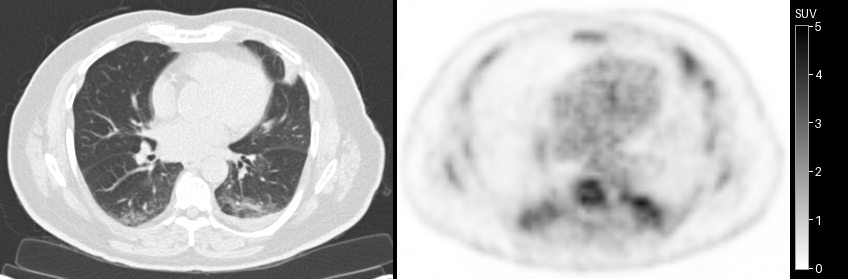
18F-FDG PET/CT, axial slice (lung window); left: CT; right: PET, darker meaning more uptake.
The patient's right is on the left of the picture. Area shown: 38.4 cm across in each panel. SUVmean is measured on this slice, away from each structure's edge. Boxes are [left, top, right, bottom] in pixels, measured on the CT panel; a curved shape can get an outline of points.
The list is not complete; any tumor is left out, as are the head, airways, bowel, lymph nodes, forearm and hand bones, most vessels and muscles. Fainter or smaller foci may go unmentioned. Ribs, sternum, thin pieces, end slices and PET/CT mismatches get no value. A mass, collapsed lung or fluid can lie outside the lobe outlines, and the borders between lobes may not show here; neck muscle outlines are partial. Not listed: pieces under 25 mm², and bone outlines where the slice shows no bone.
Chest.
Left lower lobe, [214, 142, 307, 226], SUVmean about 0.8 away from the focus. Right lower lobe, [82, 153, 182, 226], SUVmean about 0.9. Right middle lobe, [73, 42, 178, 169], SUVmean about 0.3. The left upper lobe is at [236, 41, 310, 151], SUVmean about 0.6. The right upper lobe is at [122, 41, 141, 46]. Myocardium, outline 239,62 256,65 264,72 269,84 269,98 252,128 233,132 228,125 246,118 256,106 259,97 256,78 249,72 239,72 221,97 211,97 207,89 225,70, SUVmean about 1.4. Left atrium [160, 116, 224, 158]: SUVmean about 1.7. Right atrium, [150, 78, 175, 118], SUVmean about 1.3. Left ventricle [202, 73, 258, 126]: SUVmean about 1.7. Right ventricle, [180, 52, 238, 89], SUVmean about 1.4. The aorta is at [177, 89, 202, 118] and [202, 156, 227, 181], SUVmean about 1.7. The left deep back muscles are at [197, 229, 236, 251], SUVmean about 1.1. Right deep back muscles, [148, 226, 186, 248], SUVmean about 1.0. Left scapula: [315, 160, 336, 191]. Right scapula at [45, 154, 65, 185]. Sternum: [173, 29, 212, 42]. The vertebrae (parts of two levels) are at [177, 173, 209, 211] and [176, 218, 209, 231] and [190, 232, 193, 245], SUVmean about 3.5. The right ribs are at [79, 44, 112, 72] and [66, 85, 75, 109] and [66, 130, 76, 177] and [163, 214, 174, 223]. Left ribs at [273, 42, 301, 63] and [307, 73, 318, 98] and [311, 122, 318, 157] and outline 297,195 299,195 298,203 283,223 280,223 273,231 267,234 248,235 269,229 287,211 and [222, 225, 236, 233].
A focus of increased uptake lies in the left lower lobe, at [226, 195, 260, 217]; peak SUV 4.5 in this picture.